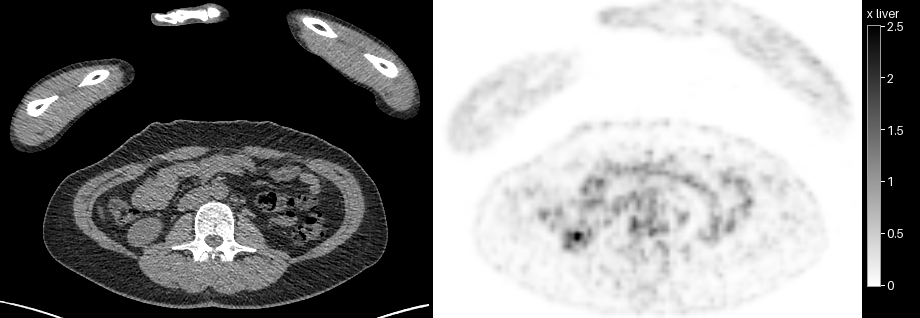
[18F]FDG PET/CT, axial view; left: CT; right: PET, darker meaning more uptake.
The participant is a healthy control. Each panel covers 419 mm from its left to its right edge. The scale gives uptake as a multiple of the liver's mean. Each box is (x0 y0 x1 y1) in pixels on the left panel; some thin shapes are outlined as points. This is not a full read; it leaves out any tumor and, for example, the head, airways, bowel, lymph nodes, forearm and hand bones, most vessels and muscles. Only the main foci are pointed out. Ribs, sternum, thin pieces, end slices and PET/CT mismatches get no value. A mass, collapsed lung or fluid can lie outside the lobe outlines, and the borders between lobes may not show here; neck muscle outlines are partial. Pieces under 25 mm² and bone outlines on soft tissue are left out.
Abdomen.
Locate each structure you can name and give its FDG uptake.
| Structure | Location | Uptake |
|---|---|---|
| right kidney | (127 216 164 247) | about 1.1 x liver |
| liver | (96 201 107 223) | - |
| aorta | (211 182 228 200) | about 0.8 x liver |
| left paraspinal muscles | (216 254 280 292) | about 0.2 x liver |
| right paraspinal muscles | (144 254 207 290) | about 0.2 x liver |
| left psoas muscle | (236 213 263 244) | about 0.2 x liver |
| right psoas muscle | (168 214 191 242) | about 0.2 x liver |
| vertebrae (parts of two levels) | outline 213,202 223,203 231,211 234,241 254,250 238,250 227,259 221,250 216,249 224,242 218,233 208,233 203,237 211,250 204,250 197,259 189,249 173,249 196,238 196,214 199,208 and (201 253 207 259) | about 0.9 x liver |
On PET there is increased uptake at (141 233 147 239), in or next to the right kidney (peak above the display maximum of 2.5 x liver).